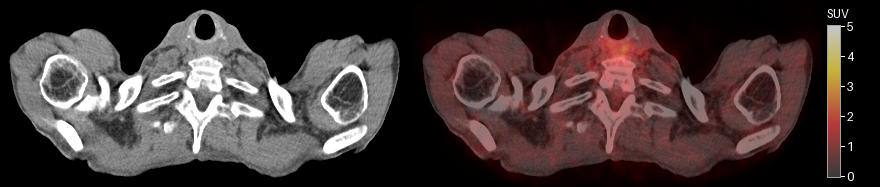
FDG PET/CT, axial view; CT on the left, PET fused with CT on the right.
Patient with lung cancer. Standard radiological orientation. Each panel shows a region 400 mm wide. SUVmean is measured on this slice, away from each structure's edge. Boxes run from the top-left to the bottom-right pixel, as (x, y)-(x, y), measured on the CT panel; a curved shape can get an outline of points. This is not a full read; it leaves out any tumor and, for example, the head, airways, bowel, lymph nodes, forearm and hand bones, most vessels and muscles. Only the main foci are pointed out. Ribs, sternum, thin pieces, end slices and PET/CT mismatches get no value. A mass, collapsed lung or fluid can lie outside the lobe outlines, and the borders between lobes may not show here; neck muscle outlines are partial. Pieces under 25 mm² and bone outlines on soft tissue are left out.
Lower neck and top of the chest.
Anatomy and uptake:
- Left thyroid lobe: (220, 43)-(226, 48)
- Right thyroid lobe: (185, 42)-(190, 48)
- Left deep back muscles: (203, 118)-(232, 146); SUVmean 0.5
- Right deep back muscles: (166, 114)-(192, 150); SUVmean 0.6
- Left clavicle: (269, 80)-(299, 122); SUVmean 0.3
- Right clavicle: (113, 74)-(141, 109); SUVmean 0.4
- Left humerus: (321, 65)-(367, 125); SUVmean 0.4
- Right humerus: (40, 54)-(88, 108); SUVmean 0.3
- Left scapula: (324, 126)-(365, 153); SUVmean 0.5
- Right scapula: (72, 77)-(112, 112) and (52, 120)-(81, 150); SUVmean 0.5
- Vertebrae (parts of four levels): (190, 57)-(221, 73) and (186, 72)-(221, 91) and outline (186, 91) (192, 95) (199, 112) (204, 112) (211, 100) (219, 95) (221, 102) (229, 104) (236, 114) (233, 119) (221, 114) (211, 117) (202, 127) (196, 151) (193, 148) (193, 124) (173, 106) (183, 99) and (165, 123)-(173, 131); SUVmean 1.1
- Right ribs: (153, 73)-(178, 85) and (139, 93)-(177, 111)
- Left ribs: (229, 79)-(256, 93) and (231, 102)-(261, 116)